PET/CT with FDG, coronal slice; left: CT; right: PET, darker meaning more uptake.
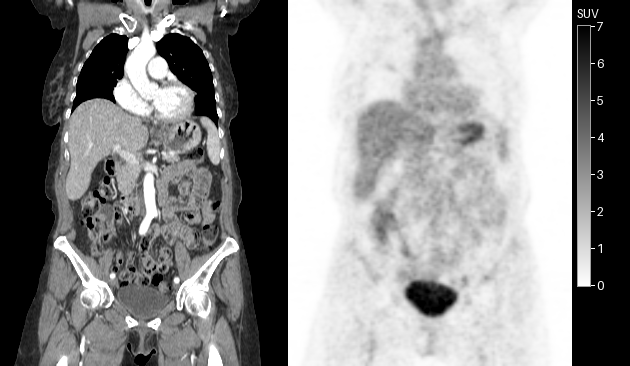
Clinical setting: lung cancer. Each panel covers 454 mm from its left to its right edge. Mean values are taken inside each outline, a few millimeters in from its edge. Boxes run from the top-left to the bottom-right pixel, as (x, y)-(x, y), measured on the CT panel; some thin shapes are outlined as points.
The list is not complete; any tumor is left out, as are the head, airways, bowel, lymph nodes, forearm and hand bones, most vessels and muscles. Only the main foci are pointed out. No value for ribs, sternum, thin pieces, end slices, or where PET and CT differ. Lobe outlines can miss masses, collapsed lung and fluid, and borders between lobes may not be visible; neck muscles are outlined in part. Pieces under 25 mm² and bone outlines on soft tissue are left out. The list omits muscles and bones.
The plane lies in the middle of the trunk.
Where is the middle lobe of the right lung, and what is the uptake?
At (76, 73)-(121, 93); mean SUV 0.5.
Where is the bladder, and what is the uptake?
At (117, 285)-(168, 318); peak above the display maximum of SUV 7.
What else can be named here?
Left external iliac vein: (173, 283)-(178, 288)
IVC: (137, 190)-(143, 211) and (137, 118)-(140, 123)
Pancreas: (118, 163)-(139, 192) and (162, 154)-(179, 162); mean SUV 2.2
Right atrium: (113, 79)-(148, 115); mean SUV 2.4
Right common iliac artery: (139, 214)-(152, 234); mean SUV 2.3
Portal or splenic vein: (112, 146)-(136, 162) and (161, 152)-(165, 155); mean SUV 2.5
Right external iliac vein: (109, 278)-(116, 284)
Pulmonary artery: (147, 56)-(166, 78); mean SUV 2.3
Heart muscle: outline (166, 83) (185, 84) (193, 94) (191, 112) (187, 117) (179, 121) (162, 121) (157, 119) (153, 113) (153, 107) (164, 116) (177, 116) (186, 110) (186, 105) (188, 104) (186, 94) (180, 87) (162, 87); mean SUV 1.6
Upper lobe of the left lung: (156, 34)-(213, 91); mean SUV 0.5
Left external iliac artery: (173, 276)-(179, 282)
Right external iliac artery: (109, 272)-(114, 277)
Stomach with its contents: (156, 120)-(201, 153); mean SUV 3.2; in or next to it: SUV up to 5.3 here
Spleen: (200, 116)-(219, 164); mean SUV 2.1
Upper lobe of the right lung: (80, 34)-(127, 76); mean SUV 0.6
Left ventricle: (150, 88)-(187, 115); mean SUV 2.5
Aorta: (125, 43)-(155, 95) and (143, 171)-(155, 211); mean SUV 2.3
Lower lobe of the right lung: outline (85, 90) (86, 92) (111, 94) (114, 102) (109, 98) (103, 97) (86, 98) (76, 104) (71, 110) (76, 92) (84, 92)
Liver: (65, 99)-(148, 200); mean SUV 2.9
Lower lobe of the left lung: (194, 86)-(216, 125); mean SUV 0.5
Right lobe of the thyroid: (136, 0)-(144, 14)
Left common iliac artery: (153, 212)-(156, 217)
Left lobe of the thyroid: (145, 0)-(156, 14)